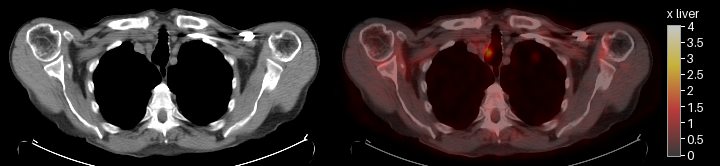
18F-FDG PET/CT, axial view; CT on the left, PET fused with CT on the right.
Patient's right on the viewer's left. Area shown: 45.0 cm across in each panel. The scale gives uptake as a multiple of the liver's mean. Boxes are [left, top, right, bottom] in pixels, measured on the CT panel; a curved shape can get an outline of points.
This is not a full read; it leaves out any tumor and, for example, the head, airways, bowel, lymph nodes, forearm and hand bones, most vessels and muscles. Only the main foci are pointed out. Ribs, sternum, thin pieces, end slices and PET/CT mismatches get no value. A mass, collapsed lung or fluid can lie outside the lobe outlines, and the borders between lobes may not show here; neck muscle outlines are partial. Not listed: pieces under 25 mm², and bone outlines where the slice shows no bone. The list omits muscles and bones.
The slice passes through the chest.
| Structure | Location | Uptake |
|---|---|---|
| left lower lobe | [177, 97, 228, 124] | mean uptake 0.2 times the liver's |
| right lower lobe | [116, 118, 140, 127] | - |
| left upper lobe | [167, 42, 231, 100] | mean uptake 0.2 times the liver's |
| right upper lobe | [94, 43, 160, 124] | mean uptake 0.2 times the liver's |
| left thyroid lobe | [169, 27, 174, 33] | - |
| right thyroid lobe | [147, 26, 156, 38] | - |
Focal uptake in the chest, near the midline, at [152, 47, 159, 57]: peak uptake 2.5 times the liver's mean.